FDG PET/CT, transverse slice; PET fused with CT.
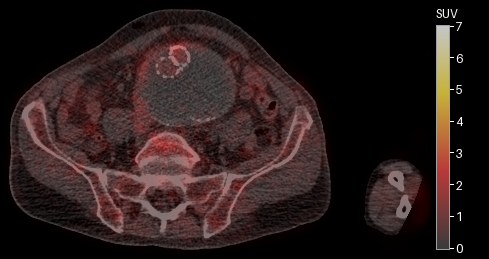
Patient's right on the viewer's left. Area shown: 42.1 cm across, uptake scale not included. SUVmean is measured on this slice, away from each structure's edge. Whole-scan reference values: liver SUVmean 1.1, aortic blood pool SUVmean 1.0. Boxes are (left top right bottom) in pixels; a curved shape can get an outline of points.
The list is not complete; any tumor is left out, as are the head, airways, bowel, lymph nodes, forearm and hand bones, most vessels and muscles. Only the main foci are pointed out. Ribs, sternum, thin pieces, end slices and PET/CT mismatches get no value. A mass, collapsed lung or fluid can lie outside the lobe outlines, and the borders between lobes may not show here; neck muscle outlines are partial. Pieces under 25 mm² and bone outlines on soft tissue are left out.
The slice passes through the pelvis.
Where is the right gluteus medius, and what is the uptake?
Outline 22,137 79,177 92,193 92,204 80,204 31,175 20,150; SUVmean 0.4.
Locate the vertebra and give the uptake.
At (136 132 198 167); SUVmean 1.4.
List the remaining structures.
Left gluteus medius: (237 139 319 215); SUVmean 0.4
Right iliacus: (60 145 88 162)
Left deep back muscles: (170 214 198 238); SUVmean 0.6
Right iliac vein: (131 112 150 136); SUVmean 0.9, below the liver
Left ilium: outline 297,106 307,109 312,122 302,134 292,158 251,179 233,203 229,224 207,238 203,236 203,220 222,193 228,174 249,174 276,159 287,139; SUVmean 0.8
Sacrum: (103 169 227 232); SUVmean 0.8
Right ilium: outline 36,99 44,103 48,133 58,148 82,165 101,169 105,188 122,213 122,232 116,232 97,216 96,197 88,180 34,141 22,112; SUVmean 0.8
Right deep back muscles: (126 211 156 236); SUVmean 0.5
Right psoas: (102 109 130 142); SUVmean 0.4
Left iliopsoas: (214 114 250 147) and outline 287,122 289,125 282,140 281,153 276,158 250,170 237,170 237,163 255,156 268,146 281,143; SUVmean 0.5